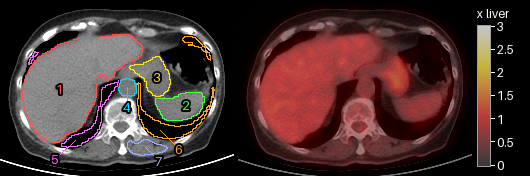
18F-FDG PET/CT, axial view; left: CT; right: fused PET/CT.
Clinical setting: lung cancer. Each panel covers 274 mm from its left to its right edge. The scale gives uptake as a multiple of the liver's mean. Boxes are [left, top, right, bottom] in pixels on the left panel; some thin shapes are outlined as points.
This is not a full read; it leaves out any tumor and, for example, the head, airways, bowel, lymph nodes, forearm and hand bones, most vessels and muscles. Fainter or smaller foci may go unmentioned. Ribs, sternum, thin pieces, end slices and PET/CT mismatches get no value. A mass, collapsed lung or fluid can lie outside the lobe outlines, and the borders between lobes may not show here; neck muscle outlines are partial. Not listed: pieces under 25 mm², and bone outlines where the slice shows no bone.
Level of the lung bases and upper abdomen.
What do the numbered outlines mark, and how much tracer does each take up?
1: liver, mean uptake on this slice 1.0 times the whole liver's mean
2: spleen, mean uptake 0.7 times the liver's
3: stomach, mean uptake 1.2 times the liver's
4: aorta, mean uptake 0.6 times the liver's
5: right lower lobe
6: left lower lobe
7: left deep back muscles, mean uptake 0.4 times the liver's
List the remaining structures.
Right middle lobe: outline 64,32 74,32 74,35 62,38 45,50 40,52 36,51 42,43
Inferior vena cava: [96, 75, 106, 83]
Right deep back muscles: [79, 141, 117, 157]; mean uptake 0.4 times the liver's
Vertebrae (parts of two levels): [102, 99, 140, 143] and [119, 144, 125, 153]; mean uptake 0.7 times the liver's
Right ribs: [26, 49, 32, 58] and [17, 77, 21, 87] and [20, 111, 28, 127] and [98, 126, 104, 137] and [54, 147, 70, 153]
Left ribs: [204, 42, 211, 51] and [214, 67, 219, 78] and [210, 99, 215, 114] and [137, 124, 147, 134] and [175, 134, 190, 143]